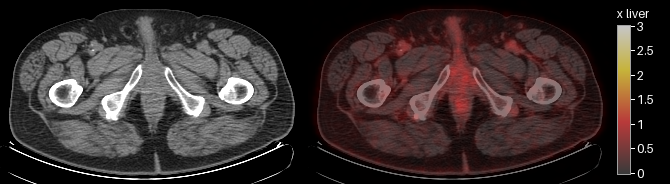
PET/CT with FDG, axial view; CT on the left, PET fused with CT on the right.
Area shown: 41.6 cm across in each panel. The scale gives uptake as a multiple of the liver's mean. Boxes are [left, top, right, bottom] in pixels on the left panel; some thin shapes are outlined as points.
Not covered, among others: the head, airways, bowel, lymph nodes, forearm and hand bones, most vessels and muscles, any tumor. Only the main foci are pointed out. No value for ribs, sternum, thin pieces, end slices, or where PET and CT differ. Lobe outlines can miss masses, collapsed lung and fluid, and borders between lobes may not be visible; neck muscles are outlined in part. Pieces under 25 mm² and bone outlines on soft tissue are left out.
The slice passes through the pelvis.
The left gluteus maximus is at [169, 117, 258, 154], mean uptake 0.2 times the liver's. Right gluteus maximus, [51, 121, 139, 155], mean uptake 0.2 times the liver's. The left iliopsoas is at [219, 61, 230, 77]. Right iliopsoas, [69, 59, 83, 78], mean uptake 0.1 times the liver's. Left inferior pubic (ischiopubic) ramus and ischium outline 164,68 171,71 175,80 186,92 203,98 202,108 197,116 186,112 182,101 166,79: mean uptake 0.3 times the liver's. Right inferior pubic (ischiopubic) ramus and ischium, outline 139,65 141,66 140,76 126,94 116,119 108,119 102,104 103,98 121,91, mean uptake 0.3 times the liver's. Left femur, [220, 77, 253, 104], mean uptake 0.2 times the liver's. Right femur [49, 79, 82, 107]: mean uptake 0.3 times the liver's.